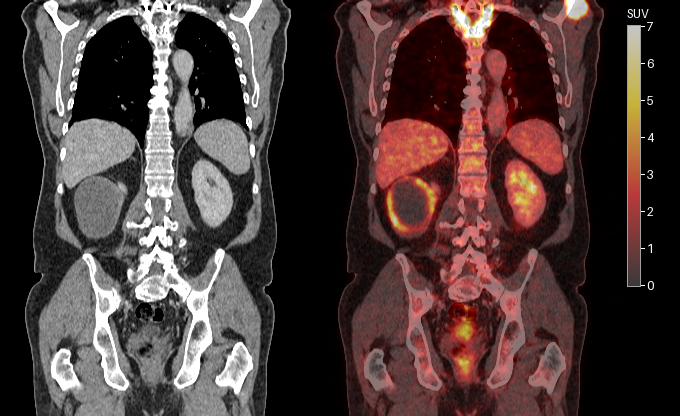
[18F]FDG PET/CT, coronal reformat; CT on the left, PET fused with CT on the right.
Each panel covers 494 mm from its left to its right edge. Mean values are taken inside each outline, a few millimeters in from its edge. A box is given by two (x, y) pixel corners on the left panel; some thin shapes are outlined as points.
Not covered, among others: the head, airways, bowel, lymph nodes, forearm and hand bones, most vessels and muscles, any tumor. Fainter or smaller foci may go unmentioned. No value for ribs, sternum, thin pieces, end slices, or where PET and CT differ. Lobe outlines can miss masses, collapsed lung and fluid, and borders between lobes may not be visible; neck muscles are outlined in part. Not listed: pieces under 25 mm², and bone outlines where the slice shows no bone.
The plane lies in the back part of the trunk.
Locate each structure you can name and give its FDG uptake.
| Structure | Location | Uptake |
|---|---|---|
| right adrenal | (133, 157)-(135, 160) | - |
| left kidney | (192, 159)-(232, 226) | mean SUV 3.2 |
| right kidney | (117, 182)-(125, 207) | - |
| liver | (62, 120)-(135, 186) and (85, 221)-(99, 228) | mean SUV 2.7 |
| lower lobe of the left lung | (192, 58)-(246, 128) and (191, 82)-(193, 85) | mean SUV 0.6 |
| lower lobe of the right lung | (68, 64)-(151, 145) | mean SUV 0.7 |
| upper lobe of the left lung | (175, 13)-(238, 80) | mean SUV 0.6 |
| upper lobe of the right lung | (77, 17)-(151, 91) | mean SUV 0.6 |
| spleen | (194, 120)-(249, 173) | mean SUV 2.3 |
| aorta | (173, 51)-(193, 136) | mean SUV 1.8 |
| left paraspinal muscles | (167, 0)-(179, 3) | - |
| right paraspinal muscles | (129, 244)-(144, 254) | - |
| right gluteus maximus | (42, 319)-(51, 338) | - |
| left gluteus medius | (213, 257)-(257, 340) | mean SUV 0.6 |
| right gluteus medius | (45, 259)-(90, 351) | mean SUV 0.6 |
| left gluteus minimus | (209, 304)-(224, 340) | mean SUV 0.7 |
| right gluteus minimus | (90, 311)-(93, 318) | - |
| left psoas muscle | (174, 191)-(190, 228) | mean SUV 0.8 |
| left iliacus muscle | (192, 266)-(210, 286) | mean SUV 0.6 |
| right psoas muscle | outline (140, 186) (143, 186) (144, 187) (144, 192) (143, 193) (142, 200) (140, 203) (136, 206) (136, 213) (135, 214) (135, 216) (133, 216) (132, 218) (129, 220) (129, 219) (127, 218) (127, 215) (129, 212) (133, 209) (133, 208) (135, 208) (136, 207) (136, 195) | - |
| right iliacus muscle | (101, 272)-(109, 286) | - |
| left iliac bone, acetabulum and ischium | outline (219, 247) (223, 251) (223, 259) (208, 289) (206, 298) (210, 342) (199, 354) (196, 378) (188, 385) (176, 387) (174, 380) (183, 363) (185, 345) (192, 323) (192, 311) (188, 308) (186, 300) (192, 290) (204, 289) (211, 280) (215, 269) (214, 257) | mean SUV 1.2 |
| right pelvic bone | outline (84, 253) (89, 253) (93, 259) (95, 278) (100, 288) (105, 290) (112, 289) (114, 310) (107, 315) (106, 321) (112, 337) (114, 351) (116, 352) (117, 366) (128, 382) (125, 389) (117, 389) (107, 383) (104, 378) (104, 369) (101, 366) (101, 354) (94, 346) (96, 294) (91, 282) (89, 266) (82, 258) | mean SUV 1.4 |
| sacrum | (136, 281)-(189, 301) and (114, 290)-(120, 306) and (164, 268)-(177, 273) | mean SUV 1.3 |
| left femur | (216, 343)-(251, 393) | mean SUV 0.7 |
| right femur | (51, 349)-(79, 391) | mean SUV 0.4 |
| left scapula | outline (251, 0) (260, 0) (260, 3) (253, 16) (251, 17) (251, 20) (248, 22) (248, 31) (251, 39) (252, 49) (252, 66) (254, 78) (258, 86) (257, 102) (255, 106) (253, 106) (251, 100) (254, 91) (254, 81) (252, 76) (252, 54) (250, 50) (250, 39) (244, 24) (240, 21) (233, 20) (230, 16) (233, 15) (234, 17) (243, 17) (250, 6) | mean SUV 1.3 |
| right scapula | outline (48, 0) (56, 2) (56, 16) (60, 21) (64, 24) (77, 22) (75, 27) (66, 32) (61, 45) (62, 55) (59, 73) (59, 95) (63, 105) (63, 113) (61, 115) (56, 106) (56, 88) (61, 59) (60, 45) (62, 37) (44, 6) | mean SUV 0.9 |
| vertebrae (parts of 17 levels) | (153, 0)-(161, 8) and (136, 4)-(179, 23) and (164, 17)-(172, 23) and (175, 17)-(179, 18) and outline (148, 24) (151, 24) (153, 26) (154, 29) (152, 31) (155, 34) (163, 34) (164, 32) (165, 34) (166, 32) (169, 35) (157, 36) (155, 40) (152, 40) (150, 38) (151, 28) and (153, 39)-(169, 51) and (155, 52)-(169, 65) and (154, 66)-(166, 80) and (151, 77)-(165, 91) and (148, 90)-(166, 104) and (148, 105)-(167, 119) and (147, 120)-(170, 134) and (145, 137)-(173, 153) and (145, 156)-(173, 171) and (145, 176)-(173, 196) and (144, 199)-(150, 213) and (165, 199)-(170, 211) and outline (147, 215) (149, 217) (149, 222) (147, 223) (147, 226) (131, 226) (130, 228) (128, 228) (128, 221) (129, 223) (141, 225) and outline (164, 215) (172, 223) (175, 221) (177, 228) (164, 229) (165, 246) (161, 243) (158, 235) (154, 236) (152, 243) (147, 244) (148, 234) (151, 233) (154, 227) (164, 228) and (139, 236)-(144, 244) and (167, 236)-(171, 244) and (180, 238)-(185, 246) and (143, 245)-(168, 265) and (168, 255)-(173, 263) and (126, 268)-(163, 286) | mean SUV 2.7 away from the focus |
| right ribs | (107, 9)-(136, 20) and (142, 24)-(146, 29) and (86, 30)-(95, 36) and (78, 41)-(84, 50) and (75, 54)-(81, 63) and (72, 69)-(78, 76) and (70, 82)-(76, 91) and (68, 99)-(72, 110) and (63, 124)-(67, 134) and (60, 148)-(65, 158) and (57, 184)-(61, 192) | - |
| left ribs | (183, 4)-(204, 12) and (173, 21)-(177, 25) and (216, 21)-(224, 27) and (228, 32)-(234, 40) and (232, 43)-(238, 51) and (235, 58)-(240, 66) and (239, 75)-(245, 85) and (244, 94)-(247, 104) and (246, 116)-(250, 128) and (250, 144)-(254, 155) and (253, 184)-(257, 192) | - |
Increased uptake in or close to the left kidney lies at (197, 171)-(223, 194) and (202, 193)-(215, 205); brightest of these: SUV up to 6.8 here. On PET there is increased uptake at (114, 189)-(121, 211), in or next to the right kidney (SUV up to 5.3 here).
There is a focus of increased uptake at the level of the lower neck, 17 cm left of the midline, next to the left scapula (peak above the display maximum of SUV 7), at (252, 0)-(274, 20). An area of increased uptake lies in the chest, near the midline, next to the spine, covering (137, 2)-(182, 46); peak above the display maximum of SUV 7. Focal uptake in the spine, at (160, 144)-(165, 149): SUV up to 5.0 here. Focal uptake in the lower neck, left of the midline, next to the left paraspinal muscles, at (165, 0)-(171, 6): SUV up to 4.0 here.
There is increased uptake outside the named organs at (145, 360)-(155, 372) (SUV up to 5.7 here). Uptake is also increased at (74, 193)-(89, 228), (145, 324)-(156, 338) and (103, 180)-(112, 186) (highest among them: peak above the display maximum of SUV 7).